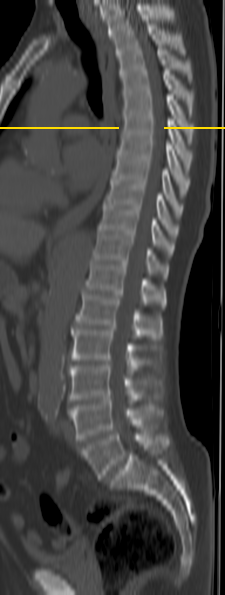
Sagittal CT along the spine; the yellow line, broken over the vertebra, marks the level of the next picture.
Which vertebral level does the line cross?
The slice is at T6.
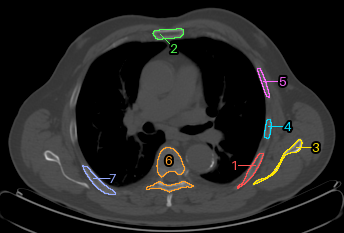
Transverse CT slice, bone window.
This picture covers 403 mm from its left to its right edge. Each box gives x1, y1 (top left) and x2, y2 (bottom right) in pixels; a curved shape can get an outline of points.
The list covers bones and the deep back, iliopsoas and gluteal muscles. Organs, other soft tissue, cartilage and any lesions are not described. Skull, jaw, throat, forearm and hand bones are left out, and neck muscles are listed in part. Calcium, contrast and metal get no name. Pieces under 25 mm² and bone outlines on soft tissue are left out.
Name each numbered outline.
1: left 6th rib
2: sternum
3: left scapula
4: left 5th rib
5: left 4th rib
6: T6 vertebra
7: right 6th rib
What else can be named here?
Part of T5: x1=167 y1=194 x2=171 y2=206
Right 4th rib: x1=70 y1=85 x2=79 y2=106
Right 5th rib: x1=70 y1=122 x2=76 y2=143
Right scapula: outline 47,150 53,152 59,158 62,169 68,177 83,182 88,186 67,178 55,161 45,158 44,153
Left deep back muscles: x1=174 y1=190 x2=206 y2=205
Right deep back muscles: x1=133 y1=190 x2=164 y2=207